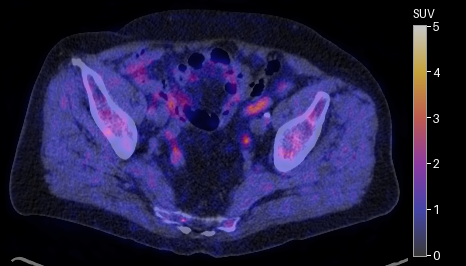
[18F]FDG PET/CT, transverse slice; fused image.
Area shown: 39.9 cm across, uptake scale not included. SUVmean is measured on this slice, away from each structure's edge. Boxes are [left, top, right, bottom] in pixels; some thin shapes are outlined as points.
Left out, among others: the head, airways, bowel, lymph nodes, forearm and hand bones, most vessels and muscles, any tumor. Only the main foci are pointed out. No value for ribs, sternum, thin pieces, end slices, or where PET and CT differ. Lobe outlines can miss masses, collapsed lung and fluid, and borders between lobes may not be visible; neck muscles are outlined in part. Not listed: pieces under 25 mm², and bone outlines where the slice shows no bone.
Pelvis.
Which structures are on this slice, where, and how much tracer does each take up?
[{"structure": "left external iliac artery", "location": "[264, 111, 269, 120]"}, {"structure": "right external iliac artery", "location": "[147, 107, 155, 118]"}, {"structure": "left external iliac vein", "location": "[250, 117, 266, 133]"}, {"structure": "right iliac vein", "location": "[153, 107, 168, 124]"}, {"structure": "left gluteus maximus", "location": "[241, 181, 365, 233]", "uptake": "SUVmean 0.8"}, {"structure": "right gluteus maximus", "location": "[47, 157, 157, 227]", "uptake": "SUVmean 0.7"}, {"structure": "left gluteus medius", "location": "[296, 104, 372, 183]", "uptake": "SUVmean 1.0"}, {"structure": "right gluteus medius", "location": "[44, 79, 94, 163]", "uptake": "SUVmean 0.9"}, {"structure": "left gluteus minimus", "location": "outline 339,97 345,97 349,107 338,135 317,163 304,167 326,132 333,104", "uptake": "SUVmean 0.8"}, {"structure": "right gluteus minimus", "location": "outline 68,73 78,77 87,112 109,142 111,153 92,140 73,113 65,83", "uptake": "SUVmean 1.0"}, {"structure": "left iliopsoas", "location": "outline 326,77 334,82 331,90 319,90 300,113 283,123 273,123 273,110 279,102", "uptake": "SUVmean 0.9"}, {"structure": "right iliopsoas", "location": "outline 90,61 112,68 141,94 144,107 138,118 132,118 122,109 99,74 88,66", "uptake": "SUVmean 1.0"}, {"structure": "left ilium", "location": "[273, 91, 329, 170]", "uptake": "SUVmean 1.4"}, {"structure": "right ilium", "location": "outline 72,59 80,59 100,77 112,100 134,122 137,138 134,150 127,158 116,153 93,118 82,70 73,64", "uptake": "SUVmean 1.4"}, {"structure": "sacrum", "location": "[155, 207, 237, 235]", "uptake": "SUVmean 1.0"}]